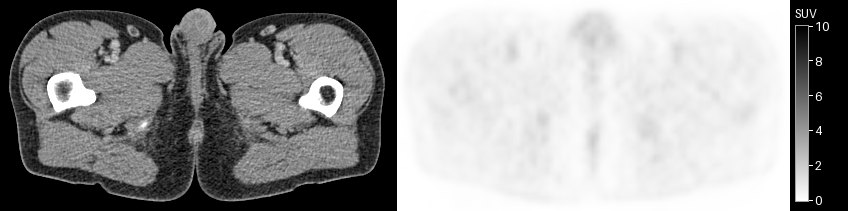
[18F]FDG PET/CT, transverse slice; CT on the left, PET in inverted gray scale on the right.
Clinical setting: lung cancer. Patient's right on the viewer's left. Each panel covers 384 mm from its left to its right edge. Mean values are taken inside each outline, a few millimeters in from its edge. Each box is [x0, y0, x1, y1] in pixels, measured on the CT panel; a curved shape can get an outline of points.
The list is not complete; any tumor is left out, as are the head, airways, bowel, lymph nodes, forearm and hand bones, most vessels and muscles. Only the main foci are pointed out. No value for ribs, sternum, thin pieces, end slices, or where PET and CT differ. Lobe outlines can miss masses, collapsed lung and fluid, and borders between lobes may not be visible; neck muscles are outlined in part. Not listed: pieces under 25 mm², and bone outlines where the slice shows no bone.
Level of the upper thighs, below the pelvic bones.
Left gluteus maximus [240, 126, 354, 179]: mean SUV 0.6. The right gluteus maximus is at [40, 122, 153, 181], mean SUV 0.6. Left femur [299, 76, 342, 116]: mean SUV 0.7. Right femur [47, 72, 94, 111]: mean SUV 1.0.